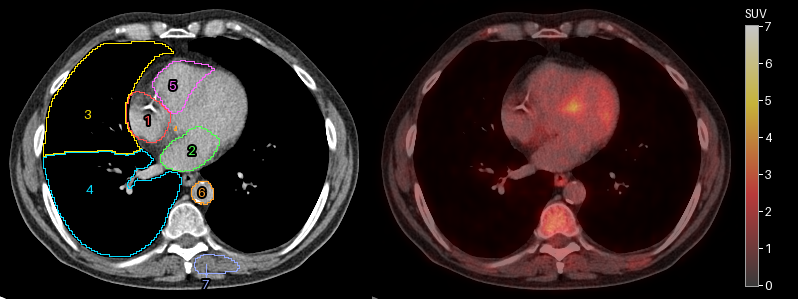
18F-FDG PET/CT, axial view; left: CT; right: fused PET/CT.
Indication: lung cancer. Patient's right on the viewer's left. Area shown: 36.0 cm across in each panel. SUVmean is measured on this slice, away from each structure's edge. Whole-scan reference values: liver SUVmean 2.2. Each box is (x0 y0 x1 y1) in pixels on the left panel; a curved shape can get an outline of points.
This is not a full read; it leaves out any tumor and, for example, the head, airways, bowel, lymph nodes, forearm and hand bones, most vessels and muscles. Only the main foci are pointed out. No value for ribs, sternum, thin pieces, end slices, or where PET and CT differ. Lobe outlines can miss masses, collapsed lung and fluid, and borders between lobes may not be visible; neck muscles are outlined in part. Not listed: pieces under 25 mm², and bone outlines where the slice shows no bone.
The slice passes through the chest.
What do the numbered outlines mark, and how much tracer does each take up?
1: right atrium, SUVmean 1.2, below the liver
2: left atrium, SUVmean 1.2, below the liver
3: right middle lobe, SUVmean 0.3, well below the liver
4: right lower lobe, SUVmean 0.4, well below the liver
5: right ventricle, SUVmean 1.1, below the liver
6: aorta, SUVmean 1.2, below the liver
7: left deep back muscles, SUVmean 0.9
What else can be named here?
Left lower lobe: (202 92 327 251); SUVmean 0.3, well below the liver
Left upper lobe: outline 217,37 247,40 261,46 281,58 307,89 305,93 292,97 242,140 251,111 251,94 245,78 210,54 189,47 194,40; SUVmean 0.2, well below the liver
Myocardium: outline 215,69 237,72 244,78 250,94 247,124 242,133 227,144 220,140 234,124 238,111 238,92 230,80 215,80 202,104 183,110 197,84; SUVmean 1.7, below the liver
Left ventricle: (183 80 237 139); SUVmean 2.0, similar to the liver
Right deep back muscles: (143 255 182 274); SUVmean 0.9
Sternum: (161 29 193 36)
Vertebrae (parts of two levels): (166 203 205 237) and (168 245 207 259) and (185 262 190 271); SUVmean 2.6
Right ribs: (51 72 67 94) and (35 126 44 156) and outline 45,185 62,221 62,227 76,246 76,250 63,237 49,214 43,194 and (123 232 166 265)
Left ribs: (295 68 316 90) and (326 120 334 148) and outline 326,185 324,205 310,230 298,244 282,253 305,227 and (207 232 240 256)